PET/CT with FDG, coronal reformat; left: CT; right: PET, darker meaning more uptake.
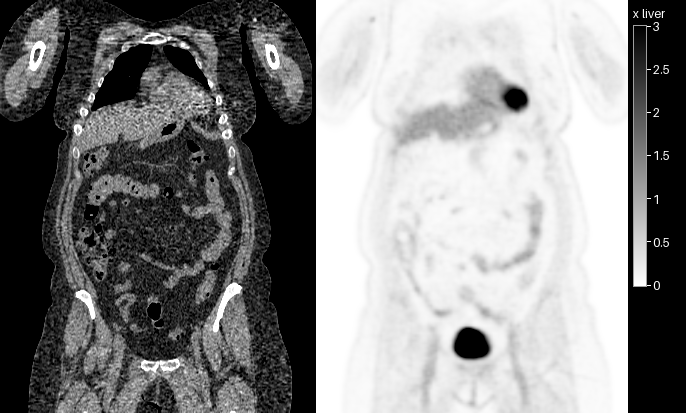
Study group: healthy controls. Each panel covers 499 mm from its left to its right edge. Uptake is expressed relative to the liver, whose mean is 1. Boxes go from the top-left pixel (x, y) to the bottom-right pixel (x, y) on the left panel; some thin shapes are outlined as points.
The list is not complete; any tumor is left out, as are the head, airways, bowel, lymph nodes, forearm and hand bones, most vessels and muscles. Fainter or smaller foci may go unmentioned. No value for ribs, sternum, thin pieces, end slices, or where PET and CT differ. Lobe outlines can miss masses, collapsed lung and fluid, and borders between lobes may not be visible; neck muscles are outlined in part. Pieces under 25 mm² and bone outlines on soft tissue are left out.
The plane lies in the front part of the trunk.
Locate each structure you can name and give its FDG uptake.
[{"structure": "liver", "location": "(79, 104) to (178, 154)", "uptake": "mean uptake on this slice 1.0 times the whole liver's mean"}, {"structure": "right middle lobe", "location": "(91, 72) to (141, 109)", "uptake": "mean uptake 0.2 times the liver's"}, {"structure": "left upper lobe", "location": "outline (166, 47) (186, 51) (190, 54) (206, 79) (209, 90) (201, 82) (175, 68) (166, 56) (164, 50)", "uptake": "mean uptake 0.2 times the liver's"}, {"structure": "right upper lobe", "location": "(108, 45) to (151, 74)", "uptake": "mean uptake 0.2 times the liver's"}, {"structure": "stomach", "location": "(138, 122) to (183, 150)", "uptake": "mean uptake 0.6 times the liver's"}, {"structure": "myocardium", "location": "(188, 89) to (209, 112)", "uptake": "peak above 3 times the liver's mean, the top of the scale"}, {"structure": "right atrium", "location": "(143, 70) to (156, 81)"}, {"structure": "right ventricle", "location": "(150, 72) to (196, 116)", "uptake": "mean uptake 1.0 times the liver's"}, {"structure": "left external iliac artery", "location": "(194, 324) to (199, 336)"}, {"structure": "right external iliac or femoral artery", "location": "(115, 332) to (120, 349)"}, {"structure": "right femoral artery", "location": "(110, 365) to (112, 370)"}, {"structure": "left external iliac or femoral vein", "location": "(191, 331) to (199, 365)"}, {"structure": "right external iliac or femoral vein", "location": "(113, 340) to (123, 370)", "uptake": "mean uptake 0.7 times the liver's"}, {"structure": "left gluteus medius", "location": "(230, 297) to (248, 343)", "uptake": "mean uptake 0.3 times the liver's"}, {"structure": "right gluteus medius", "location": "(65, 310) to (78, 343)"}, {"structure": "left gluteus minimus", "location": "(222, 303) to (234, 345)", "uptake": "mean uptake 0.3 times the liver's"}, {"structure": "right gluteus minimus", "location": "(80, 303) to (87, 327)"}, {"structure": "left iliopsoas", "location": "(200, 294) to (221, 370)", "uptake": "mean uptake 0.3 times the liver's"}, {"structure": "right iliopsoas", "location": "(96, 313) to (114, 368)", "uptake": "mean uptake 0.3 times the liver's"}, {"structure": "left ilium", "location": "outline (232, 283) (238, 284) (241, 288) (239, 292) (230, 296) (225, 303) (221, 317) (217, 322) (217, 331) (214, 333) (213, 325) (218, 315) (223, 294) (226, 287)", "uptake": "mean uptake 0.4 times the liver's"}, {"structure": "left pubic bone", "location": "(159, 359) to (179, 372)", "uptake": "mean uptake 0.6 times the liver's"}, {"structure": "right ilium", "location": "outline (79, 290) (84, 290) (89, 294) (95, 317) (91, 317) (85, 303) (76, 296) (76, 293)", "uptake": "mean uptake 0.5 times the liver's"}, {"structure": "right pubic bone near the pubic tubercle", "location": "(141, 360) to (157, 372)", "uptake": "mean uptake 0.5 times the liver's"}, {"structure": "left femur", "location": "(229, 410) to (235, 412)"}, {"structure": "left humerus", "location": "(265, 44) to (278, 69)", "uptake": "mean uptake 0.3 times the liver's"}, {"structure": "right humerus", "location": "(29, 41) to (44, 71)", "uptake": "mean uptake 0.2 times the liver's"}, {"structure": "sternum", "location": "(143, 34) to (165, 43)"}, {"structure": "right ribs", "location": "(108, 62) to (112, 66) and (98, 78) to (102, 85) and (88, 92) to (93, 100) and (80, 108) to (86, 115) and (74, 124) to (81, 132) and (73, 146) to (78, 156)"}, {"structure": "left ribs", "location": "(196, 59) to (201, 68) and (207, 79) to (212, 85) and (216, 95) to (220, 104) and (219, 114) to (226, 122) and (222, 129) to (231, 138) and (229, 146) to (234, 156)"}]
There is increased uptake at (138, 328) to (173, 358) (peak above 3 times the liver's mean, the top of the scale).